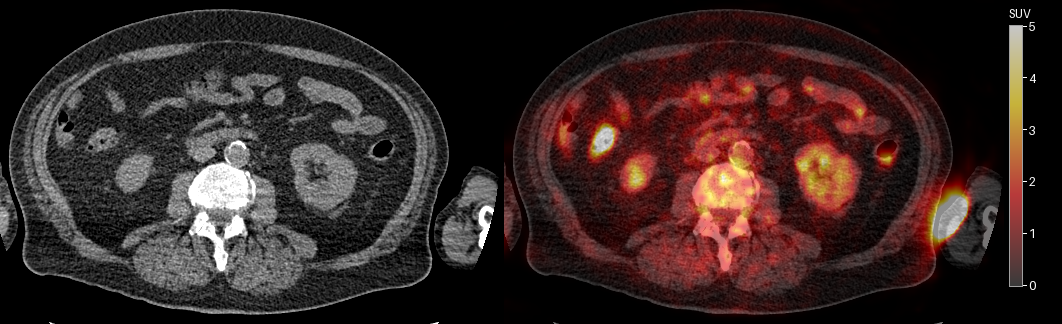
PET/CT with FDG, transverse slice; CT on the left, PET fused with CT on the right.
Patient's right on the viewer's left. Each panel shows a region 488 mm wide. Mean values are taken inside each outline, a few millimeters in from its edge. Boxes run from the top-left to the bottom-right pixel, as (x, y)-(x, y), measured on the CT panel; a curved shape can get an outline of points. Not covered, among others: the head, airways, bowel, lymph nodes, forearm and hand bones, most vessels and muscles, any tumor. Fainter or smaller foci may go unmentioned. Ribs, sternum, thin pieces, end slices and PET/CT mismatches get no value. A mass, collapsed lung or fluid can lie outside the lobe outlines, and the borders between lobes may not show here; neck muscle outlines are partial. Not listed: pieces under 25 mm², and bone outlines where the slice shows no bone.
The slice passes through the abdomen.
Anatomy and uptake:
- Left kidney: (289, 144)-(356, 209); SUVmean about 2.5
- Right kidney: (115, 155)-(151, 191); SUVmean about 2.7
- Aorta: (223, 141)-(248, 166); SUVmean about 2.3
- Inferior vena cava: (192, 145)-(215, 161); SUVmean about 1.7
- Left deep back muscles: (229, 236)-(298, 289); SUVmean about 0.8
- Right deep back muscles: (137, 235)-(210, 285); SUVmean about 1.1
- Left psoas: (254, 179)-(275, 221); SUVmean about 1.2
- Right psoas: (168, 173)-(190, 217); SUVmean about 1.1
- Vertebrae (parts of two levels): (188, 164)-(248, 209) and (249, 179)-(255, 195) and (189, 210)-(207, 234) and (232, 215)-(247, 235) and outline (205, 222) (213, 225) (213, 231) (216, 237) (221, 239) (222, 249) (227, 253) (222, 269) (219, 269) (214, 258) (216, 242) (207, 235) (199, 234) and (225, 224)-(238, 237); SUVmean about 2.5
On PET there is increased uptake at (318, 159)-(322, 165), in or next to the left kidney (peak SUV 4.5 in this picture). On PET there is increased uptake at (129, 177)-(135, 182), in or next to the right kidney (peak SUV 4.4 in this picture).
Focal uptake at the level of the abdomen, 22 cm left of the midline, at (428, 194)-(463, 239): peak over SUV 5, where the scale ends.
There is increased uptake outside the named organs at (90, 126)-(108, 152) (peak over SUV 5, where the scale ends).